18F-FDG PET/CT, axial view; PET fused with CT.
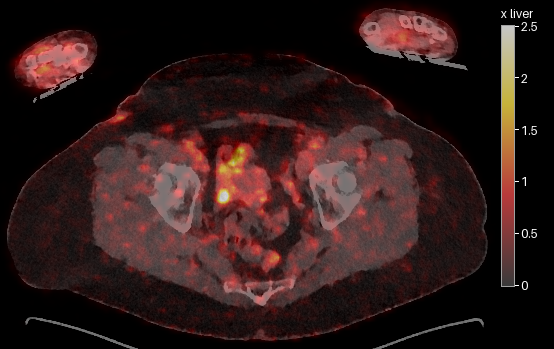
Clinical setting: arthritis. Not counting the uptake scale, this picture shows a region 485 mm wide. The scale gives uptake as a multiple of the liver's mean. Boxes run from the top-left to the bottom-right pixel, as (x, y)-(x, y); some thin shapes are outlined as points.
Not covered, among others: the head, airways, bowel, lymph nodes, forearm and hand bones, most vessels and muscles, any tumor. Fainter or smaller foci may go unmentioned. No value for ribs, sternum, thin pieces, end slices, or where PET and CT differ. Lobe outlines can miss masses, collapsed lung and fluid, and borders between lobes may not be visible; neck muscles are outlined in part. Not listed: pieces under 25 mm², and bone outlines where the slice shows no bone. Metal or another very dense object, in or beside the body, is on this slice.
Pelvic level.
[{"structure": "left external iliac or femoral artery", "location": "(309, 137)-(323, 149)"}, {"structure": "right external iliac or femoral artery", "location": "(183, 140)-(194, 149)"}, {"structure": "left external iliac or femoral vein", "location": "(295, 149)-(311, 180)"}, {"structure": "right external iliac or femoral vein", "location": "(192, 149)-(208, 172)"}, {"structure": "left gluteus maximus", "location": "outline (411, 207) (414, 210) (414, 234) (402, 251) (311, 293) (298, 291) (298, 283) (332, 250) (362, 240) (366, 233)", "uptake": "about 0.2 x liver"}, {"structure": "right gluteus maximus", "location": "outline (97, 212) (121, 226) (143, 233) (175, 257) (207, 270) (219, 281) (223, 296) (209, 296) (193, 286) (158, 276) (112, 253) (98, 237)", "uptake": "about 0.2 x liver"}, {"structure": "left gluteus medius", "location": "(351, 158)-(414, 236)", "uptake": "about 0.2 x liver"}, {"structure": "right gluteus medius", "location": "(94, 166)-(146, 231)", "uptake": "about 0.3 x liver"}, {"structure": "left gluteus minimus", "location": "outline (377, 155) (380, 157) (380, 166) (376, 196) (362, 214) (352, 219) (368, 189) (372, 160)", "uptake": "about 0.4 x liver"}, {"structure": "right gluteus minimus", "location": "outline (134, 177) (159, 213) (162, 222) (155, 220) (127, 191)", "uptake": "about 0.3 x liver"}, {"structure": "left iliopsoas muscle", "location": "(315, 133)-(360, 160)", "uptake": "about 0.3 x liver"}, {"structure": "right iliopsoas muscle", "location": "(147, 138)-(193, 163)", "uptake": "about 0.3 x liver"}, {"structure": "left iliac bone and acetabulum", "location": "(308, 163)-(361, 230)", "uptake": "about 0.2 x liver"}, {"structure": "right iliac bone and acetabulum", "location": "(150, 163)-(200, 233)", "uptake": "about 0.2 x liver"}, {"structure": "sacrum", "location": "(224, 277)-(294, 305)", "uptake": "about 0.3 x liver"}, {"structure": "left femur", "location": "(336, 168)-(360, 194)"}, {"structure": "right femur", "location": "(150, 171)-(172, 196)"}]
There is also increased uptake at (219, 191)-(228, 201) (peak above the display maximum of 2.5 x liver).